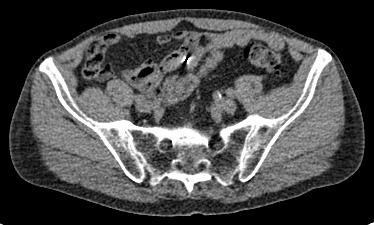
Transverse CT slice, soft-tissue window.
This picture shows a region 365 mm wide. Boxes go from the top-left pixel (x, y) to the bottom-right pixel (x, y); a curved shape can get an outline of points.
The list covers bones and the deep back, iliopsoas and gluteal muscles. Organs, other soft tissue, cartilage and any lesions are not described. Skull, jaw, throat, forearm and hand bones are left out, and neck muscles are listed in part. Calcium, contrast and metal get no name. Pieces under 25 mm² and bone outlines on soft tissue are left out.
The slice passes through the pelvis.
[{"structure": "left ilium", "location": "outline (319, 50) (327, 52) (330, 60) (319, 73) (307, 106) (282, 128) (254, 174) (247, 180) (240, 180) (243, 147) (254, 127) (251, 118) (276, 118) (295, 104) (311, 75)"}, {"structure": "right ilium", "location": "outline (48, 58) (53, 61) (78, 107) (103, 122) (127, 122) (125, 134) (133, 144) (144, 173) (141, 181) (132, 180) (103, 139) (66, 109) (51, 79) (40, 69) (40, 64)"}, {"structure": "sacrum", "location": "(125, 119) to (253, 192)"}, {"structure": "left deep back muscles", "location": "(199, 184) to (224, 198)"}, {"structure": "right deep back muscles", "location": "(152, 179) to (184, 198)"}, {"structure": "left gluteus maximus", "location": "outline (323, 149) (330, 152) (328, 163) (316, 174) (262, 194) (242, 195) (252, 181) (268, 170) (299, 161)"}, {"structure": "right gluteus maximus", "location": "outline (43, 147) (101, 165) (136, 185) (142, 198) (119, 197) (62, 177) (43, 161) (40, 155)"}, {"structure": "left gluteus medius", "location": "outline (329, 76) (338, 79) (341, 98) (341, 120) (335, 134) (296, 154) (269, 163) (268, 156) (274, 145) (316, 106)"}, {"structure": "right gluteus medius", "location": "(31, 88) to (108, 160)"}, {"structure": "left gluteus minimus", "location": "(294, 73) to (325, 123)"}, {"structure": "right gluteus minimus", "location": "outline (43, 78) (47, 78) (50, 82) (57, 100) (84, 127) (78, 126) (55, 111) (46, 94)"}, {"structure": "left iliopsoas", "location": "(234, 56) to (313, 117)"}, {"structure": "right iliopsoas", "location": "(66, 76) to (133, 120)"}]